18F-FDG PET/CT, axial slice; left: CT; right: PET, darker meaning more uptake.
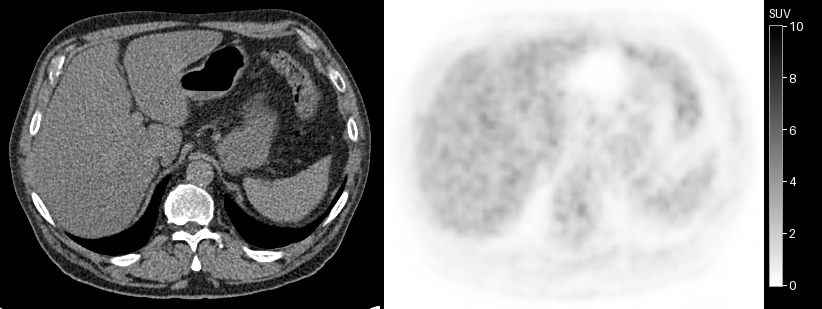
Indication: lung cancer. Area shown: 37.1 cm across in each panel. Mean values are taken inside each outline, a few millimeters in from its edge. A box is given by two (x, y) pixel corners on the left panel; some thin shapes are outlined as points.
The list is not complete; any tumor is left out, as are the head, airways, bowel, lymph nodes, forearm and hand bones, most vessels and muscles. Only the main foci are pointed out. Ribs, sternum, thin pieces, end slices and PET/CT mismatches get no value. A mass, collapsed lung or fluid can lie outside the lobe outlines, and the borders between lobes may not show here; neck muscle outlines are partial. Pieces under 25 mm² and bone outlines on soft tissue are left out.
Level of the lung bases and upper abdomen.
| Structure | Location | Uptake |
|---|---|---|
| liver | (33, 29)-(222, 238) | SUVmean 2.3 |
| left lower lobe | outline (226, 200) (250, 222) (272, 230) (294, 233) (320, 221) (302, 239) (264, 247) (247, 241) (236, 229) (227, 212) | - |
| right lower lobe | outline (166, 179) (151, 232) (137, 249) (101, 253) (73, 239) (105, 240) (131, 230) (146, 215) (156, 189) | SUVmean 0.3 |
| spleen | (244, 157)-(331, 221) | SUVmean 1.8 |
| stomach | (176, 45)-(248, 101) and (216, 111)-(276, 172) | SUVmean 0.8 |
| aorta | (186, 160)-(212, 185) | SUVmean 1.8 |
| inferior vena cava | (150, 146)-(163, 156) | - |
| portal and splenic vein | (132, 113)-(143, 124) | - |
| left deep back muscles | (201, 242)-(257, 278) | SUVmean 0.8 |
| right deep back muscles | (132, 243)-(189, 278) | SUVmean 0.7 |
| vertebrae (parts of two levels) | (167, 186)-(212, 224) and outline (201, 230) (208, 230) (217, 238) (212, 236) (201, 238) (195, 245) (194, 252) (185, 239) (173, 238) (175, 233) (194, 236) and (192, 257)-(200, 270) | SUVmean 2.2 |
| right ribs | (30, 111)-(40, 133) and (32, 193)-(52, 222) and (110, 254)-(139, 265) | - |
| left ribs | (330, 71)-(345, 90) and (347, 117)-(356, 139) and (324, 191)-(348, 224) and (244, 248)-(282, 261) | - |